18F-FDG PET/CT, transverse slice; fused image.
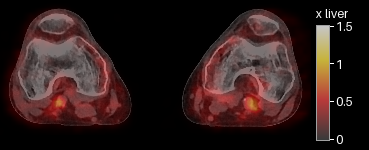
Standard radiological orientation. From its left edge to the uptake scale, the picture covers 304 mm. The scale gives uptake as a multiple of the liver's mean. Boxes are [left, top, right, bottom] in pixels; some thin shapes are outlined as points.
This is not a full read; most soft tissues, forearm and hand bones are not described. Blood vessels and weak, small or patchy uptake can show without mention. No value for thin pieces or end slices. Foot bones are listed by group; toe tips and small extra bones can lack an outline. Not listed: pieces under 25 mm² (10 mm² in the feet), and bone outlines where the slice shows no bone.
At or near the knees.
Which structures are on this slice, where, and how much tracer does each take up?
Outlined structures:
- Left femur: [204, 36, 294, 101]; mean uptake 0.1 times the liver's
- Right femur: [17, 36, 107, 98]; mean uptake 0.1 times the liver's
- Left patella: [249, 15, 279, 34]; mean uptake 0.1 times the liver's
- Right patella: [39, 13, 73, 34]; mean uptake 0.1 times the liver's